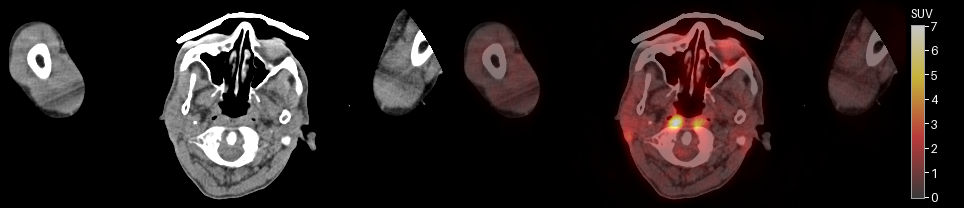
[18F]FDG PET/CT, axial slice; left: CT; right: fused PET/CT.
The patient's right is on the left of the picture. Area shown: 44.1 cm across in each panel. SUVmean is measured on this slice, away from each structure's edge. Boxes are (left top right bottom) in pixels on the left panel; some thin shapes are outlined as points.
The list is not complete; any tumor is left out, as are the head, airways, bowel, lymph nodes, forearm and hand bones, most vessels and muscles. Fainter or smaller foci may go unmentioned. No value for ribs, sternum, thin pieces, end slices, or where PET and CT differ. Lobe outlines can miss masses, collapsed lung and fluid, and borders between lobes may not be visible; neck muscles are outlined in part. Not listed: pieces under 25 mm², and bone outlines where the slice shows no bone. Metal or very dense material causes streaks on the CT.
Level of the upper cervical spine.
The left humerus is at (412 32 432 65), SUVmean 0.4. Right humerus, (28 42 50 78), SUVmean 0.4. Cervical vertebrae (parts of two levels), (191 127 258 166) and (227 133 235 143), SUVmean 1.5.
Focal uptake at the level of the upper neck, near the midline, next to the spine, at (210 112 229 128): peak above SUV 7, the top of the scale. Focal uptake at the level of the upper neck, left of the midline, next to the spine, at (235 117 251 130): peak SUV 5.2 in this picture. A focus of increased uptake lies at the level of the upper neck, far right of the midline, at (171 131 176 139); peak SUV 3.2 in this picture. At the edge of a vertebra, degenerative change or muscle can take up FDG; infection, inflammation or a tumor can look the same.